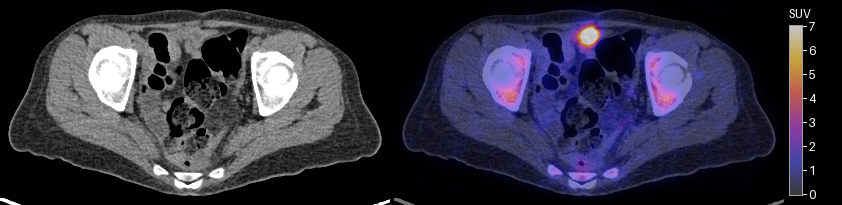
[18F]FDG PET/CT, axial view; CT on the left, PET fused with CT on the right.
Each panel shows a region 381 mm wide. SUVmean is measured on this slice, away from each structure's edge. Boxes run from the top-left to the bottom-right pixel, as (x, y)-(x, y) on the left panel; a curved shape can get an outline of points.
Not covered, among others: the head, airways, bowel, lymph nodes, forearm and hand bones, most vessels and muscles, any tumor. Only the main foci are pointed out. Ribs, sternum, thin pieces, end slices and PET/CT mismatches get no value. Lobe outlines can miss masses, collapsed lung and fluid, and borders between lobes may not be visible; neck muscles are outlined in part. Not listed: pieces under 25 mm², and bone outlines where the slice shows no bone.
Pelvis.
The left iliac artery is at (252, 37)-(260, 44). Right iliac artery: (131, 32)-(139, 39). The left iliac vein is at (244, 42)-(254, 54). Right iliac vein: (137, 39)-(145, 51). The left gluteus maximus is at outline (335, 111) (339, 111) (339, 118) (322, 138) (272, 151) (246, 167) (234, 167) (241, 152) (264, 135), SUVmean 0.6. Right gluteus maximus, outline (50, 100) (125, 135) (145, 152) (150, 160) (150, 170) (116, 151) (61, 128) (50, 114), SUVmean 0.6. Left gluteus medius, outline (323, 57) (328, 57) (336, 66) (339, 110) (307, 121) (284, 122) (286, 117) (297, 114) (317, 99) (320, 91) (317, 66), SUVmean 0.7. The right gluteus medius is at (49, 46)-(79, 108), SUVmean 0.7. Left gluteus minimus, outline (312, 55) (316, 55) (313, 93) (305, 104) (286, 113) (284, 109) (300, 87), SUVmean 0.8. Right gluteus minimus, (72, 49)-(99, 102), SUVmean 0.8. Left iliopsoas (258, 32)-(302, 51): SUVmean 0.9. The right iliopsoas is at (92, 25)-(134, 47), SUVmean 0.7. Left hip bone, (251, 52)-(297, 114), SUVmean 2.3. The right hip bone is at (89, 46)-(136, 110), SUVmean 2.1. The coccyx or lowest sacrum is at (175, 172)-(202, 187) and (209, 168)-(223, 178) and (154, 165)-(166, 175), SUVmean 1.8. Left femur: (266, 64)-(290, 87). Right femur: (100, 63)-(117, 81).
There is also increased uptake at (183, 26)-(205, 46) (peak above SUV 7, the top of the scale).